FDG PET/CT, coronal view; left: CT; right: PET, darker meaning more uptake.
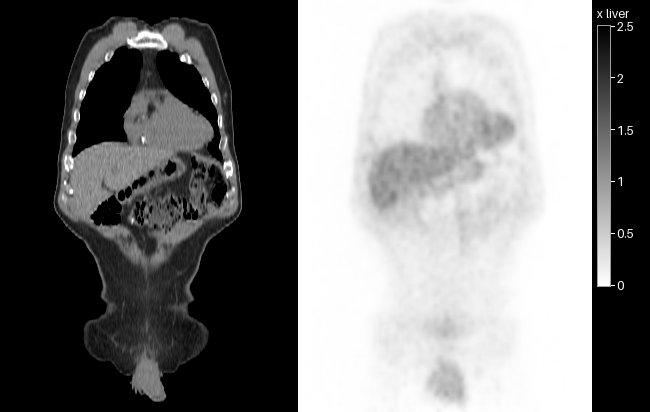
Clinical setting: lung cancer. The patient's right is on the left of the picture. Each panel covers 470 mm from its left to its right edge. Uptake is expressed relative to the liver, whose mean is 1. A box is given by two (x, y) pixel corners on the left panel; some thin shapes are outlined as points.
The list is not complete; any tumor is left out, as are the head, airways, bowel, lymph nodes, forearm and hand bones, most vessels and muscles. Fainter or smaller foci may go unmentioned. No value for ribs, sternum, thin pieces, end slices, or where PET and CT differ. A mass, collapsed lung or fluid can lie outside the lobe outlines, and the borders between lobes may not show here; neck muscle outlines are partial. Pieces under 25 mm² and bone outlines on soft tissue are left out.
The plane lies in the front part of the trunk.
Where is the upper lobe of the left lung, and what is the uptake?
At (157, 50)-(217, 118) and (208, 134)-(220, 158); about 0.2 x liver.
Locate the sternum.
At (132, 31)-(166, 49).
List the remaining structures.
Upper lobe of the right lung: (84, 50)-(141, 105); about 0.2 x liver
Middle lobe of the right lung: (73, 103)-(127, 155); about 0.2 x liver
Right atrium: (123, 103)-(143, 139); about 0.7 x liver
Right ribs: (106, 53)-(113, 61) and (89, 72)-(94, 80) and (80, 91)-(85, 99) and (74, 112)-(79, 121) and (68, 134)-(75, 143) and (65, 156)-(69, 158) and (65, 162)-(67, 168)
Left ribs: (202, 78)-(208, 86) and (211, 94)-(216, 102) and (218, 115)-(221, 127) and (219, 137)-(226, 149)
Heart muscle: (180, 115)-(212, 143)
Stomach with its contents: outline (170, 156) (178, 156) (181, 159) (184, 165) (183, 174) (175, 177) (174, 180) (165, 180) (164, 183) (158, 183) (157, 186) (149, 189) (148, 193) (139, 193) (129, 202) (120, 202) (117, 199) (115, 194) (118, 193) (118, 190) (122, 190) (127, 184) (131, 184) (140, 175) (149, 172) (150, 169) (154, 169) (155, 165) (160, 165) (164, 159) (169, 159); about 0.6 x liver
Liver: (70, 144)-(173, 217); mean uptake on this slice 0.9 times the whole liver's mean
Right ventricle: (143, 97)-(200, 149); about 0.7 x liver